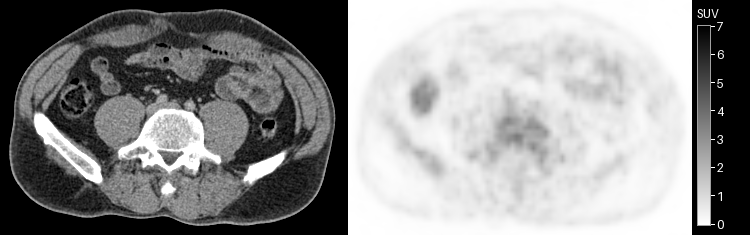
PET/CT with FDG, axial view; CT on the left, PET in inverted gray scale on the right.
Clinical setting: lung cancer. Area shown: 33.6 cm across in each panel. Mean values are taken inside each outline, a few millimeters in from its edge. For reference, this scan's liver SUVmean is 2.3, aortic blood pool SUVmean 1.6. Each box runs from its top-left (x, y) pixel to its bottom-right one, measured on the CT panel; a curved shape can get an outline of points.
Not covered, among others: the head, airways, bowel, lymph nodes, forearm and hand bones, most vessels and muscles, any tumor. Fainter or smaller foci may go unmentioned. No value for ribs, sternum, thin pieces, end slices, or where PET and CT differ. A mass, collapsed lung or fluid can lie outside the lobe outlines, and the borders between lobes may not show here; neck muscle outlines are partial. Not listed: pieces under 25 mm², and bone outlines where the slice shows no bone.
Level of the iliac crests.
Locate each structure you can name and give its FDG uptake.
On this slice:
Left common iliac artery: (185, 100) to (195, 110)
Right common iliac artery: (156, 94) to (167, 104)
Left common iliac vein: (162, 102) to (179, 109)
Right common iliac vein: (146, 102) to (159, 113)
Left paraspinal muscles: (176, 174) to (238, 215); mean SUV 0.7
Right paraspinal muscles: (105, 168) to (161, 210); mean SUV 0.7
Right gluteus medius: (43, 147) to (76, 176); mean SUV 0.5
Left psoas muscle: (200, 100) to (245, 153); mean SUV 0.8
Right psoas muscle: (96, 96) to (142, 144); mean SUV 0.8
Left iliac bone: (243, 150) to (285, 183); mean SUV 1.1
Right iliac bone: outline (36, 113) (44, 114) (77, 150) (95, 160) (101, 170) (101, 183) (86, 178) (55, 147) (45, 142) (34, 127); mean SUV 1.5
Vertebrae (parts of two levels): (119, 110) to (219, 170) and (162, 184) to (173, 192); mean SUV 2.4